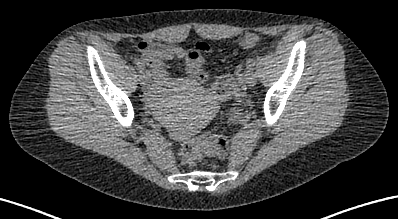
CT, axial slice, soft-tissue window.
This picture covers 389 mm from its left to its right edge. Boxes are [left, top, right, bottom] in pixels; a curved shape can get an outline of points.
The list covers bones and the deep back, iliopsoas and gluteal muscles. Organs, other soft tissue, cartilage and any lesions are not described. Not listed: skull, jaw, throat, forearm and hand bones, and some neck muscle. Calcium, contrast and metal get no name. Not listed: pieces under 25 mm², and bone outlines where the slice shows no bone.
The slice passes through the pelvis.
| Structure | Location |
|---|---|
| left ilium | [264, 39, 306, 126] |
| right ilium | outline 87,45 94,48 109,80 131,102 134,111 131,127 119,123 109,102 93,83 |
| sacrum | [167, 170, 237, 191] |
| left gluteus maximus | outline 340,99 343,101 342,117 331,130 290,150 257,174 246,175 247,165 273,139 314,118 |
| right gluteus maximus | outline 53,115 75,119 142,151 162,173 166,184 153,183 126,164 70,140 59,132 53,123 |
| left gluteus medius | [284, 39, 343, 123] |
| right gluteus medius | outline 58,50 68,51 75,86 117,130 81,118 53,114 50,109 52,56 |
| left gluteus minimus | outline 315,39 323,41 319,66 303,92 292,98 293,88 306,66 307,45 |
| right gluteus minimus | outline 73,47 83,51 89,78 108,104 108,110 96,106 79,84 |
| left iliopsoas | [252, 28, 300, 84] |
| right iliopsoas | [90, 36, 135, 92] |